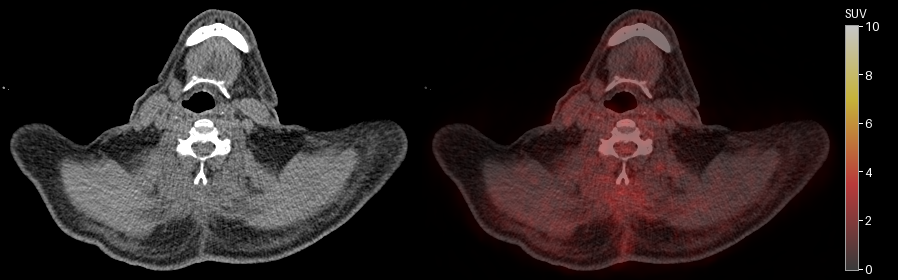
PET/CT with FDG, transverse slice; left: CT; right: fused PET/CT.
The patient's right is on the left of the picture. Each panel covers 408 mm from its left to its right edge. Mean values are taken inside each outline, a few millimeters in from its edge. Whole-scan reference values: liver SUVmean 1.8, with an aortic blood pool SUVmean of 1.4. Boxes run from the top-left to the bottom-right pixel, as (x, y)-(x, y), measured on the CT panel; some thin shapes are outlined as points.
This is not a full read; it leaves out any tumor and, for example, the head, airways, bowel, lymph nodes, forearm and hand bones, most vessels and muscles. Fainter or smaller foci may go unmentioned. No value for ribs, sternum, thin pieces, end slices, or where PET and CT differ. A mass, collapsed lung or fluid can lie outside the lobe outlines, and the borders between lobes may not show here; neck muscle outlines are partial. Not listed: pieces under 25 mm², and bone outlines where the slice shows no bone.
Level of the middle cervical spine.
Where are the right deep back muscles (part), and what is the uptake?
At (163, 178)-(187, 203); SUVmean about 1.6.
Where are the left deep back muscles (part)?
At (212, 174)-(236, 201).
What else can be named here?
Cervical vertebrae (parts of three levels): (195, 120)-(212, 126) and (177, 127)-(229, 156) and (195, 164)-(206, 183); SUVmean about 1.4